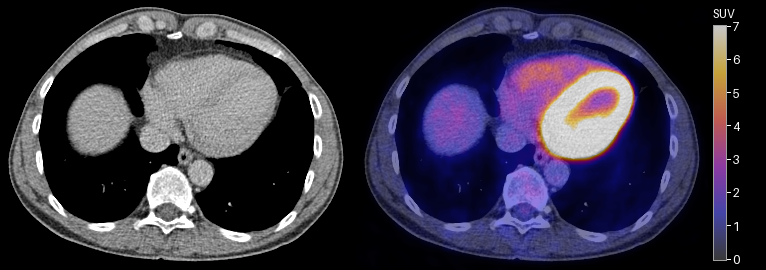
[18F]FDG PET/CT, axial slice; CT on the left, PET fused with CT on the right.
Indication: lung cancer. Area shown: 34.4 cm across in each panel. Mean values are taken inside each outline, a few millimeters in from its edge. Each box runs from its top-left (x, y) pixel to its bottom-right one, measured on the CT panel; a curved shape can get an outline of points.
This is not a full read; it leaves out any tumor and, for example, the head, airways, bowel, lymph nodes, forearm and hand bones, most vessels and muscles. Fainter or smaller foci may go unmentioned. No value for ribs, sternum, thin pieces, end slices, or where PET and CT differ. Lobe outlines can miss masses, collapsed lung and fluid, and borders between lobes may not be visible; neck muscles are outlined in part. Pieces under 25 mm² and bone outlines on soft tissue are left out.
Level of the lung bases and upper abdomen.
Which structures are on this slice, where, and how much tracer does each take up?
Liver (70, 88) to (128, 150): SUVmean about 2.1. The left lower lobe is at (196, 85) to (312, 232), SUVmean about 0.7. Right lower lobe (39, 54) to (177, 221): SUVmean about 0.6. The right middle lobe is at (81, 34) to (154, 84), SUVmean about 0.3. Left upper lobe at outline (224, 42) (251, 46) (280, 60) (296, 76) (299, 85) (278, 88) (277, 80) (255, 61) (248, 50). Myocardium outline (252, 66) (265, 69) (276, 80) (279, 98) (271, 119) (262, 133) (245, 147) (223, 153) (207, 150) (190, 135) (187, 117) (227, 79): over SUV 7, where the scale ends. Right atrium (146, 91) to (175, 131): SUVmean about 2.2. Left ventricle (203, 74) to (271, 141): SUVmean about 6.0. Right ventricle (156, 54) to (251, 118): SUVmean about 3.3. Aorta (187, 160) to (214, 187): SUVmean about 1.5. Inferior vena cava, (140, 125) to (169, 151), SUVmean about 1.8. Left deep back muscles (172, 229) to (228, 252): SUVmean about 0.7. The right deep back muscles are at (112, 226) to (162, 248), SUVmean about 0.8. Vertebra (147, 168) to (189, 210) and (135, 213) to (192, 232): SUVmean about 1.8. Right ribs: (41, 79) to (52, 98) and (33, 116) to (40, 133) and (36, 151) to (43, 173) and (50, 196) to (65, 215) and (90, 223) to (114, 230). The left ribs are at (310, 96) to (320, 118) and (313, 136) to (320, 158) and (304, 171) to (312, 192) and (275, 213) to (294, 230) and (220, 228) to (248, 241).